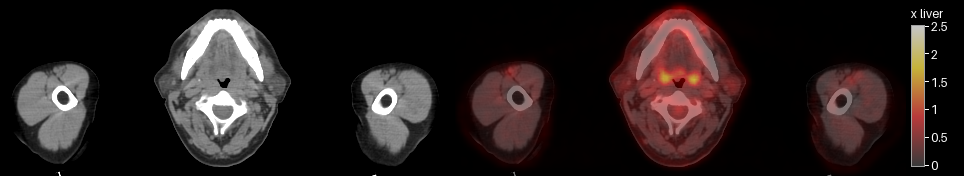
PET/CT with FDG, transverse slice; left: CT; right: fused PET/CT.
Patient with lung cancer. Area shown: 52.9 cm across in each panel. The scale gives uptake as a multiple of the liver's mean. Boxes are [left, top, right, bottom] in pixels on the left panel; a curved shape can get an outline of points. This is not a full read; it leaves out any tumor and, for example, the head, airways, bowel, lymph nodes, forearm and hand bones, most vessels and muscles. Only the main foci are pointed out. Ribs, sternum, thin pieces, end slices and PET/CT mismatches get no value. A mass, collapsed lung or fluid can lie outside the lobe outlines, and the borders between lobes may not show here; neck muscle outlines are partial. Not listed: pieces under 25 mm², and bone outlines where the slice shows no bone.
Level of the upper cervical spine.
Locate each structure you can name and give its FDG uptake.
Anatomy and uptake:
- Left humerus: [372, 88, 396, 114]; about 0.2 x liver
- Right humerus: [52, 86, 76, 110]; about 0.1 x liver
- Cervical vertebra: outline 222,91 237,106 241,106 243,101 246,111 237,116 223,133 220,132 223,125 217,123 215,134 213,123 196,103 202,96 211,98
Focal uptake at the level of the upper neck, left of the midline, in front of the spine, at [234, 76, 242, 82]: up to 1.7 x liver. There is a focus of increased uptake at the level of the upper neck, right of the midline, in front of the spine (up to 1.6 x liver), at [206, 73, 214, 81].